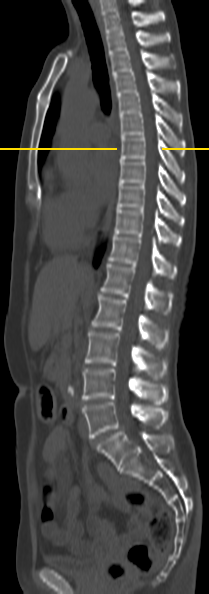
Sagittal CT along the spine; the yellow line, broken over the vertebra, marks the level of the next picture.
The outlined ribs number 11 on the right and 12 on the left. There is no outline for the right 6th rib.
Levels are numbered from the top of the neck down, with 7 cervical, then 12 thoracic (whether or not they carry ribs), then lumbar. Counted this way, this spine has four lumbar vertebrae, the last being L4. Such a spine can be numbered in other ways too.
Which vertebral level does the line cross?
Level: T7.
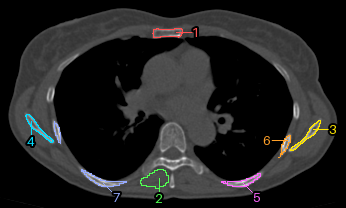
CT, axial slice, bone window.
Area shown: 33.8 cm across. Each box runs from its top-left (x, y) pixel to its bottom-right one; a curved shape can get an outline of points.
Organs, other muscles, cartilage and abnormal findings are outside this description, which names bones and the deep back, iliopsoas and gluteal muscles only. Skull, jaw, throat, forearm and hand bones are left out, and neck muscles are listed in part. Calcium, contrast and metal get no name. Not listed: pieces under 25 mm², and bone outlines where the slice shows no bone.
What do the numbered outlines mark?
1: sternum
2: right deep back muscles
3: left scapula
4: right scapula
5: left rib
6: left rib
7: right rib
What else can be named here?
Part of T6: (169, 173) to (174, 186)
T7 vertebra: outline (167, 123) (176, 123) (182, 129) (185, 138) (183, 154) (202, 166) (200, 174) (190, 165) (174, 169) (158, 165) (144, 174) (143, 167) (155, 158) (177, 160) (183, 156) (176, 146) (169, 146) (161, 152) (160, 133)
Left deep back muscles: (177, 169) to (206, 188)
Right ribs: (58, 55) to (77, 71) and (47, 87) to (54, 102)
Left ribs: (274, 64) to (290, 80) and (294, 103) to (299, 119)